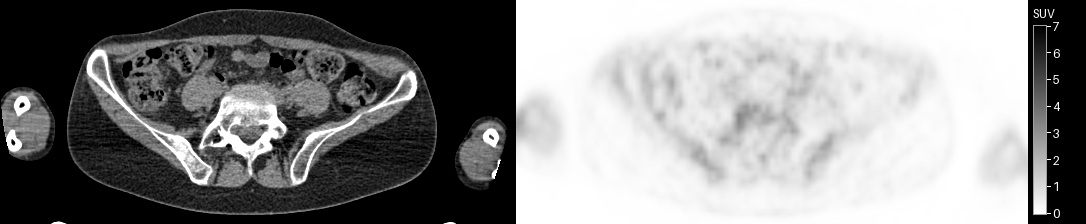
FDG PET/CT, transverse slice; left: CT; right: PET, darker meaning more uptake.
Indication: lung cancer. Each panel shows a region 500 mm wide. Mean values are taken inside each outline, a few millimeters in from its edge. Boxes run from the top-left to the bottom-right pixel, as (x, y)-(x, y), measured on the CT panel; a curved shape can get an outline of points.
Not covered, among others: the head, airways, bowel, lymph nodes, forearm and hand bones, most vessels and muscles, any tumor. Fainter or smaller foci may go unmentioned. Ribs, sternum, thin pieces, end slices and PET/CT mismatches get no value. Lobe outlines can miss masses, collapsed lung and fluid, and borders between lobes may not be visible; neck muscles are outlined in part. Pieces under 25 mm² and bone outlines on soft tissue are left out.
Pelvic level.
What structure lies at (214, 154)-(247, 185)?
Right deep back muscles, SUVmean 0.9.
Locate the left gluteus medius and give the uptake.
Outline (394, 103) (402, 103) (396, 116) (348, 139) (315, 161) (315, 154) (324, 142) (366, 115); SUVmean 0.6.
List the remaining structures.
Right iliac vein: (215, 83)-(222, 96)
Right psoas: (181, 75)-(216, 110); SUVmean 1.0
Right iliacus: (144, 119)-(174, 131)
Right iliac artery: (209, 75)-(219, 82)
Left deep back muscles: (257, 154)-(287, 187); SUVmean 0.8
Sacrum: (199, 99)-(286, 173); SUVmean 2.0
Left iliac vein: (263, 83)-(285, 105)
Left iliacus: (317, 120)-(344, 128)
Right gluteus medius: outline (95, 85) (176, 155) (182, 168) (174, 167) (157, 151) (126, 133) (101, 107) (94, 93); SUVmean 0.7
Left iliac artery: (283, 86)-(290, 93)
Left ilium: outline (409, 69) (416, 75) (416, 90) (411, 98) (372, 111) (350, 127) (328, 136) (314, 151) (305, 179) (292, 184) (292, 162) (312, 132) (344, 125) (360, 112) (387, 99) (400, 82) (401, 75); SUVmean 1.3
Right ilium: outline (97, 48) (105, 49) (111, 82) (126, 104) (158, 131) (183, 137) (191, 150) (211, 166) (207, 184) (192, 181) (177, 155) (87, 73) (87, 62); SUVmean 1.6
Left psoas: (289, 82)-(327, 113); SUVmean 1.0